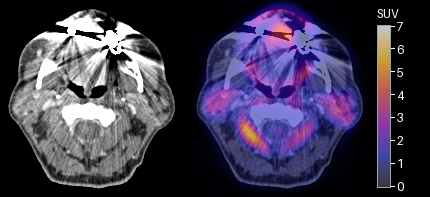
[18F]FDG PET/CT, transverse slice; CT on the left, PET fused with CT on the right.
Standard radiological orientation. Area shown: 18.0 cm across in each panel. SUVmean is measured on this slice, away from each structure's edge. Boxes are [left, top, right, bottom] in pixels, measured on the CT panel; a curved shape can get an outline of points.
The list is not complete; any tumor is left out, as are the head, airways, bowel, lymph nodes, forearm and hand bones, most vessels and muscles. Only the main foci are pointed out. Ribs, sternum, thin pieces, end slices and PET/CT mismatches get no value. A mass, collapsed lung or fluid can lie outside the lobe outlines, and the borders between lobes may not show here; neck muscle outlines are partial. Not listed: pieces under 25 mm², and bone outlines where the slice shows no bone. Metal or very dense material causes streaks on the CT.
Level of the upper cervical spine.
[{"structure": "cervical vertebra", "location": "[63, 103, 112, 125]", "uptake": "SUVmean 1.3"}]
Focal uptake at the level of the upper neck, right of the midline, behind the spine, at [50, 118, 79, 151]: peak SUV 5.8 in this picture. Focal uptake at the level of the upper neck, over 4 cm in front of the spine, near the midline, at [78, 21, 106, 45]: peak SUV 4.5 in this picture. There is a focus of increased uptake at the level of the upper neck, left of the midline, in front of the spine (peak SUV 3.7 in this picture), at [101, 64, 123, 86]. There is a focus of increased uptake at the level of the upper neck, left of the midline, behind the spine (peak SUV 3.5 in this picture), at [100, 123, 124, 147]. There is a focus of increased uptake at the level of the upper neck, far left of the midline (peak SUV 3.3 in this picture), at [138, 97, 163, 123]. There is a focus of increased uptake at the level of the upper neck, far right of the midline (peak SUV 3.2 in this picture), at [19, 89, 44, 111].